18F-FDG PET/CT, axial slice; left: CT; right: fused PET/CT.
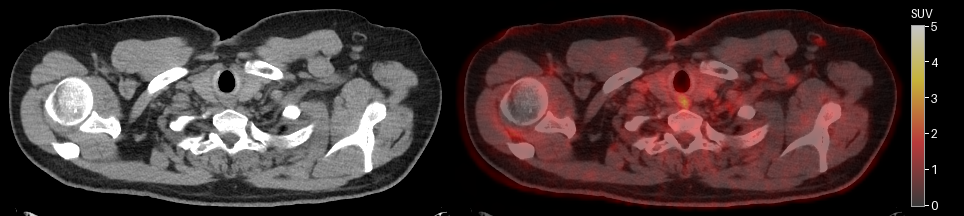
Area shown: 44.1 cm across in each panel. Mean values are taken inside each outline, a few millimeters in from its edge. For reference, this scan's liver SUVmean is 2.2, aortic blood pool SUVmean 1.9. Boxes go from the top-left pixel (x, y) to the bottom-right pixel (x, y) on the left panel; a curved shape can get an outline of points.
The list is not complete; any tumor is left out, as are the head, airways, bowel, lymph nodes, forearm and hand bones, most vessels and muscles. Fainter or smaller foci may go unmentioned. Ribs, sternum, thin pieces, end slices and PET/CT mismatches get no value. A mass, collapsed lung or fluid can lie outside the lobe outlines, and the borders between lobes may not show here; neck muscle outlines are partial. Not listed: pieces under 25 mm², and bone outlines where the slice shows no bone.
The slice passes through the thoracic inlet.
The left thyroid lobe is at (240, 83) to (256, 101). The right thyroid lobe is at (196, 79) to (214, 101). The left deep back muscles are at (234, 150) to (268, 177), SUVmean about 0.9. Right deep back muscles, (191, 149) to (224, 174), SUVmean about 0.8. Left clavicle, (246, 61) to (283, 79), SUVmean about 0.6. The right clavicle is at (148, 68) to (186, 93), SUVmean about 0.6. The right humerus is at (46, 78) to (93, 125), SUVmean about 0.5. The left scapula is at outline (372, 102) (381, 103) (386, 114) (372, 128) (371, 168) (366, 170) (364, 153) (359, 146) (352, 144) (331, 150) (353, 131), SUVmean about 0.9. Right scapula (78, 110) to (120, 137) and (53, 143) to (79, 158): SUVmean about 0.9. Vertebrae (parts of two levels), (213, 109) to (246, 130) and (232, 131) to (264, 151) and (191, 134) to (222, 153), SUVmean about 1.3. Right ribs: (171, 117) to (193, 130) and (181, 137) to (200, 148). Left ribs at (282, 106) to (298, 119) and (249, 126) to (310, 147).